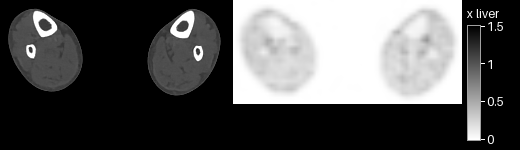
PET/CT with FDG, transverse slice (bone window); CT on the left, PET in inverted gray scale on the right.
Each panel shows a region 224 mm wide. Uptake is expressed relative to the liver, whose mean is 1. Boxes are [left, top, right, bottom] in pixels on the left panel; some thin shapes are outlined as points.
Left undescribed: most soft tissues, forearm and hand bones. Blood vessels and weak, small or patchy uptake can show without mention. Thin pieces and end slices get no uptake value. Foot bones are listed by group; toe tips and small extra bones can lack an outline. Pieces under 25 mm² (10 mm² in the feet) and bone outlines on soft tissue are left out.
Lower legs.
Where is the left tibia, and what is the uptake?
At [170, 10, 195, 40]; mean uptake 0.1 times the liver's.
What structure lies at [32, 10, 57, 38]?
Right tibia, mean uptake 0.1 times the liver's.
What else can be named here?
Right fibula: [26, 44, 36, 58]
Left fibula: [193, 45, 203, 61]